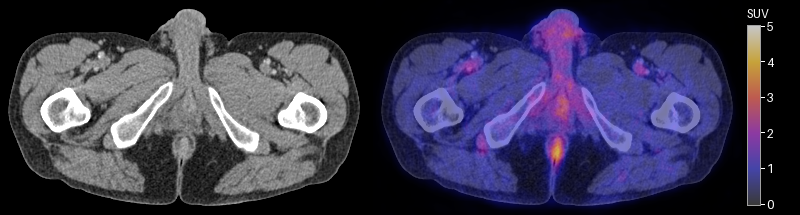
FDG PET/CT, axial slice; left: CT; right: fused PET/CT.
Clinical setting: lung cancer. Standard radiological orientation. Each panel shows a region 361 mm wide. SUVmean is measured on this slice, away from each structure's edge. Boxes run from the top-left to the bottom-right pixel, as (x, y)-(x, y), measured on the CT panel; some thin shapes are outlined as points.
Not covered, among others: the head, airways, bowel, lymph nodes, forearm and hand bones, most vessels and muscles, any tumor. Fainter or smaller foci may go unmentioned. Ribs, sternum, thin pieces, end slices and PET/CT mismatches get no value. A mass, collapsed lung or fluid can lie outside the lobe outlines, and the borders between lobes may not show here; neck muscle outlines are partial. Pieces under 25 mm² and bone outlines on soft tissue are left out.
Pelvis.
Left gluteus maximus, (222, 147)-(315, 192), SUVmean 0.9. Right gluteus maximus (53, 147)-(141, 189): SUVmean 0.8. Left inferior pubic (ischiopubic) ramus and ischium, outline (208, 87) (218, 94) (224, 110) (237, 124) (258, 134) (255, 149) (244, 149) (231, 140) (208, 98), SUVmean 1.0. Right inferior pubic (ischiopubic) ramus and ischium, outline (167, 82) (172, 82) (169, 97) (156, 108) (135, 143) (117, 146) (111, 125) (127, 114) (135, 113), SUVmean 1.1. Left femur (278, 92)-(326, 132): SUVmean 0.8. The right femur is at (41, 88)-(89, 131), SUVmean 0.8.